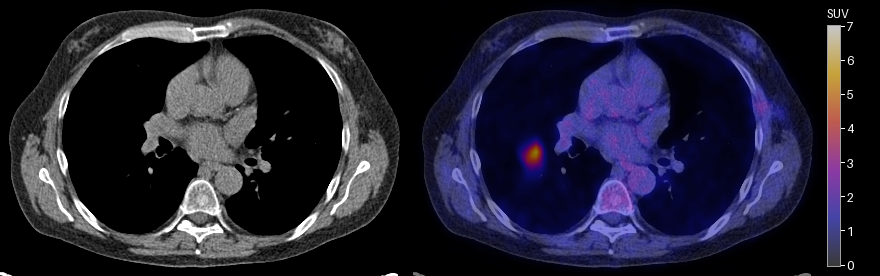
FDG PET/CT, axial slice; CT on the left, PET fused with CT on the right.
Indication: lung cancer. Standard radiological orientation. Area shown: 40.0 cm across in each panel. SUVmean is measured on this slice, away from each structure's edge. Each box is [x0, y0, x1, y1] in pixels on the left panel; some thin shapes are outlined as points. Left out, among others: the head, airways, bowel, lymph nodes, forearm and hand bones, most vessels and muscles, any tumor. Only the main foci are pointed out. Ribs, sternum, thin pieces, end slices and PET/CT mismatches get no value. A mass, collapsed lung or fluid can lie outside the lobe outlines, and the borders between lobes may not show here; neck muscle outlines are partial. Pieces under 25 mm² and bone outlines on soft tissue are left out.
The slice passes through the chest.
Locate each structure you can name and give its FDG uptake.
| Structure | Location | Uptake |
|---|---|---|
| left lower lobe | [226, 163, 333, 234] | SUVmean 0.6 |
| right lower lobe | [67, 148, 196, 233] | SUVmean 0.5 |
| right middle lobe | [119, 74, 167, 148] | SUVmean 0.5 |
| left upper lobe | [223, 35, 341, 171] | SUVmean 0.4 |
| right upper lobe | [63, 38, 207, 156] | SUVmean 0.5 |
| left atrium | [190, 126, 221, 154] | SUVmean 1.7 |
| right atrium | [165, 69, 192, 108] | SUVmean 1.4 |
| aorta | [185, 84, 219, 114] and [214, 166, 242, 196] | SUVmean 1.7 |
| junction of the right ventricular outflow tract and the main pulmonary artery | [191, 55, 250, 103] | SUVmean 1.4 |
| pulmonary artery | [260, 161, 270, 171] | - |
| left deep back muscles | [205, 235, 242, 254] | SUVmean 1.0 |
| right deep back muscles | [160, 232, 193, 251] | SUVmean 1.1 |
| left scapula | [331, 161, 369, 213] | - |
| right scapula | [39, 169, 72, 219] | - |
| sternum | [191, 26, 227, 40] | - |
| vertebra | [183, 180, 218, 214] and [177, 223, 222, 240] | SUVmean 2.0 |
| right ribs | [99, 41, 122, 54] and [59, 95, 68, 119] and [57, 151, 67, 176] and [76, 200, 104, 231] and [165, 209, 182, 230] | - |
| left ribs | [319, 60, 341, 91] and [342, 128, 349, 151] and [325, 177, 338, 202] and [287, 215, 315, 239] | - |
A focus of increased uptake lies in the right lung field, in or next to the right lower lobe, at [113, 145, 127, 163]; peak SUV 5.9 in this picture.